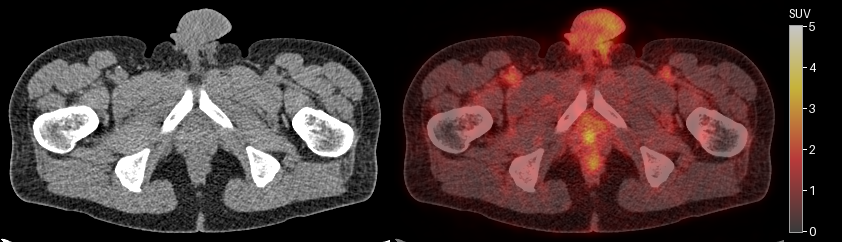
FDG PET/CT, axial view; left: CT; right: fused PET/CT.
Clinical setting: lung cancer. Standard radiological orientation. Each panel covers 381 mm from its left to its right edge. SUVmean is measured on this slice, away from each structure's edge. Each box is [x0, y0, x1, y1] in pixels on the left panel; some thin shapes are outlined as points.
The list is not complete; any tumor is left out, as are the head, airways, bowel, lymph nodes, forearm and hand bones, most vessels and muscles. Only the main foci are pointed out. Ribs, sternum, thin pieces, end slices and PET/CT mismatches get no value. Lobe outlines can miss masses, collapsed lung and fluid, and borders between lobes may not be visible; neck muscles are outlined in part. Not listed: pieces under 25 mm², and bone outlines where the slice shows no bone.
Pelvic level.
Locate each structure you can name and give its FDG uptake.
Structures:
Left gluteus maximus: [226, 163, 345, 210]; mean SUV 0.6
Right gluteus maximus: [38, 156, 174, 212]; mean SUV 0.6
Left iliopsoas muscle: [286, 88, 307, 109]; mean SUV 0.9
Right iliopsoas muscle: [84, 86, 106, 107]; mean SUV 0.9
Left ischium: [246, 146, 279, 186]; mean SUV 0.9
Left pubis: outline 201,88 230,120 233,126 231,132 221,129 201,109; mean SUV 1.1
Right ischium: [115, 148, 150, 190]; mean SUV 1.0
Right pubis: [161, 90, 191, 133]; mean SUV 1.3
Left femur: [292, 107, 352, 156]; mean SUV 0.7
Right femur: [34, 105, 97, 152]; mean SUV 0.7